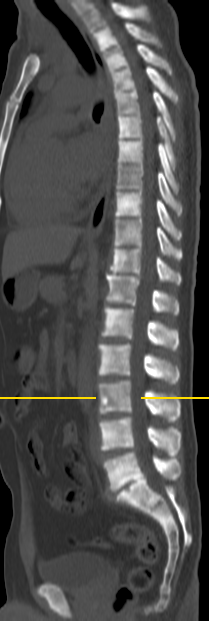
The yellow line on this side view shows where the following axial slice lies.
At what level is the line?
The slice is at L3.
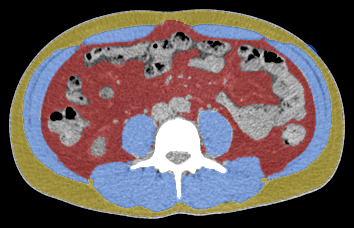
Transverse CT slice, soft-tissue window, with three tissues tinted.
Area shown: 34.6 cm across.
Tissue areas on this L3 slice:
Blue: skeletal muscle, 147 cm²
Yellow: subcutaneous fat, 101 cm²
Red: visceral fat, 160 cm²